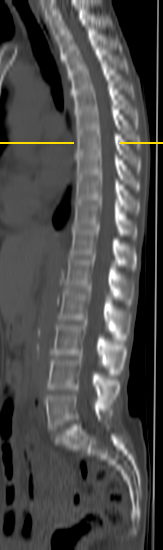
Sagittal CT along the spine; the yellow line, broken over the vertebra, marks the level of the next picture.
The line runs through the body of T8.
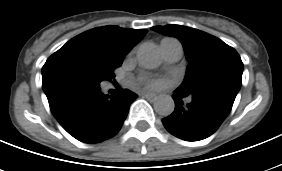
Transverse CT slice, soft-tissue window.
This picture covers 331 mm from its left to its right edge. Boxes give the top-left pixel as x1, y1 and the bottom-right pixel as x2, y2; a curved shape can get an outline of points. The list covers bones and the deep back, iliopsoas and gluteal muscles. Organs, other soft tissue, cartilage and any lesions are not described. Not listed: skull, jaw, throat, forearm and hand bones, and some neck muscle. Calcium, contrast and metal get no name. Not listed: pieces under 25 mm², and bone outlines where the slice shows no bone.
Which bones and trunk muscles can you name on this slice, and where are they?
[{"structure": "part of T7", "location": "x1=142 y1=146 x2=145 y2=153"}, {"structure": "T8", "location": "x1=129 y1=100 x2=154 y2=125 and x1=121 y1=128 x2=167 y2=141"}, {"structure": "left rib 4", "location": "x1=222 y1=38 x2=236 y2=47"}, {"structure": "left rib 5", "location": "x1=242 y1=55 x2=248 y2=64"}, {"structure": "left rib 6", "location": "x1=242 y1=71 x2=247 y2=85"}, {"structure": "left rib 7", "location": "x1=231 y1=95 x2=239 y2=113"}, {"structure": "left rib 8", "location": "x1=173 y1=136 x2=213 y2=146"}, {"structure": "right rib 4", "location": "x1=50 y1=41 x2=64 y2=52"}, {"structure": "right rib 5", "location": "x1=36 y1=57 x2=44 y2=68"}, {"structure": "right rib 6", "location": "x1=36 y1=74 x2=41 y2=88"}, {"structure": "right rib 7", "location": "x1=42 y1=95 x2=49 y2=113"}, {"structure": "right rib 8", "location": "x1=60 y1=128 x2=87 y2=148"}, {"structure": "sternum", "location": "x1=132 y1=19 x2=152 y2=27"}, {"structure": "left scapula", "location": "x1=231 y1=96 x2=261 y2=124"}, {"structure": "right scapula", "location": "x1=24 y1=111 x2=61 y2=138"}, {"structure": "left paraspinal muscles", "location": "x1=147 y1=139 x2=173 y2=153"}, {"structure": "right paraspinal muscles", "location": "x1=112 y1=139 x2=139 y2=153"}]